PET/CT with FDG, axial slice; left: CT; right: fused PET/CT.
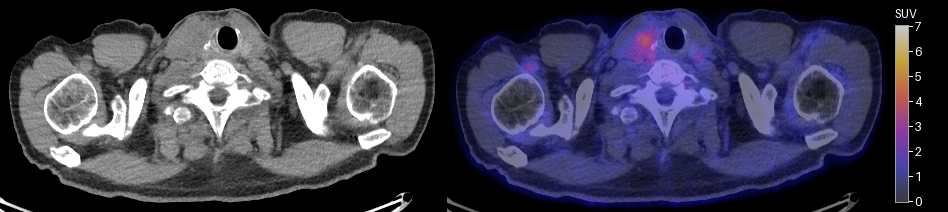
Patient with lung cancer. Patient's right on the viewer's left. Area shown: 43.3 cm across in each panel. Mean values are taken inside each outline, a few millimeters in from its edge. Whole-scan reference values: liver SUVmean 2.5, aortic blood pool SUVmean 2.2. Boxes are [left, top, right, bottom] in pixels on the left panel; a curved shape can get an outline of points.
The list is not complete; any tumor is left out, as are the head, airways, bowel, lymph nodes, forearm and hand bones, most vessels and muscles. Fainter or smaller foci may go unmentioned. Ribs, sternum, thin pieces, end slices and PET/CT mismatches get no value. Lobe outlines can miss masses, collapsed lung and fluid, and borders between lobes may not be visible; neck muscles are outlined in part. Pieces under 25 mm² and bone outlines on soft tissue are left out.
Level of the thoracic inlet.
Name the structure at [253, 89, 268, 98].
Left rib.
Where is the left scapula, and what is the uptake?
At [359, 127, 389, 147] and [314, 86, 328, 120]; SUVmean 0.6.
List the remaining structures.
Left thyroid lobe: [242, 42, 250, 56]
Left deep back muscles: [225, 111, 252, 149]; SUVmean 0.8
Right deep back muscles: [181, 114, 209, 152]; SUVmean 0.9
Left humerus: [346, 65, 396, 124]; SUVmean 0.3
Right clavicle: [124, 80, 144, 136]; SUVmean 0.4
Right humerus: [44, 74, 96, 134]; SUVmean 0.3
Vertebrae (parts of three levels): [199, 60, 239, 82] and outline 201,83 209,87 207,97 216,106 226,102 231,87 254,93 261,101 234,107 227,115 218,139 206,113 194,103 181,101 182,94 196,90 and [174, 108, 189, 121]; SUVmean 1.4
Left clavicle: [293, 76, 330, 135]; SUVmean 0.4
Right scapula: [81, 99, 126, 140] and [51, 146, 79, 166]; SUVmean 0.7
Right rib: [164, 85, 188, 95]
There is a focus of increased uptake in the lower neck, right of the midline (peak SUV 3.9 in this picture), at [193, 35, 202, 44].